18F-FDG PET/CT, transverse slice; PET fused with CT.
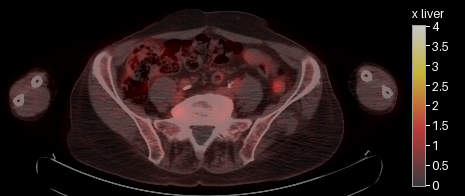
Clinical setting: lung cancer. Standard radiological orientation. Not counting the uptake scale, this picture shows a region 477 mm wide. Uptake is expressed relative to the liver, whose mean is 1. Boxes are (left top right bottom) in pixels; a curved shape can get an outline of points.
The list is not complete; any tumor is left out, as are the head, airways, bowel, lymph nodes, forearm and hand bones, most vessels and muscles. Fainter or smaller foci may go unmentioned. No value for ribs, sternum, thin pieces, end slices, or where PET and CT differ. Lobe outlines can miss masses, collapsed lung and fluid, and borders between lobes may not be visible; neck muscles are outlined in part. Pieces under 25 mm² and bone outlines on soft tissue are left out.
The slice passes through the pelvis.
Structures:
Left iliac artery: (228 80 238 89)
Right iliac artery: (180 80 192 89)
Left iliac vein: (216 88 232 96)
Right iliac vein: (175 91 183 100)
Left paraspinal muscles: (207 146 239 172); about 0.3 x liver
Right paraspinal muscles: (164 144 196 172); about 0.3 x liver
Left gluteus medius: outline 313,90 318,91 318,99 310,116 292,133 281,137 260,152 258,148 262,140 278,118; about 0.2 x liver
Right gluteus medius: outline 91,82 97,84 130,120 144,142 143,150 112,129 98,115 89,94; about 0.3 x liver
Left psoas muscle: (234 78 260 109); about 0.3 x liver
Left iliacus muscle: outline 295,84 296,87 294,91 279,106 264,115 259,115 265,108 275,103 287,93
Right psoas muscle: (150 78 176 108); about 0.3 x liver
Right iliacus muscle: (125 101 145 115)
Left iliac bone: outline 307,57 311,57 318,66 318,83 271,121 253,151 252,160 244,163 239,152 253,124 278,109 295,92 302,76 302,62; about 0.5 x liver
Right iliac bone: outline 105,51 110,56 110,75 118,97 132,112 150,120 163,152 157,164 149,159 148,146 134,120 94,75 94,60; about 0.5 x liver
Sacrum: (153 110 250 153); about 0.5 x liver
Vertebra: (177 94 230 114); about 0.5 x liver